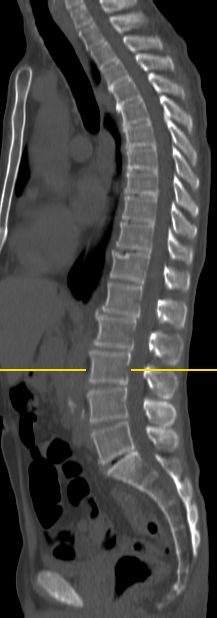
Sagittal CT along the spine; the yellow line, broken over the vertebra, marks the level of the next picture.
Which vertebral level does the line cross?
Level: L3.
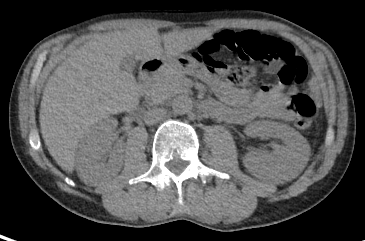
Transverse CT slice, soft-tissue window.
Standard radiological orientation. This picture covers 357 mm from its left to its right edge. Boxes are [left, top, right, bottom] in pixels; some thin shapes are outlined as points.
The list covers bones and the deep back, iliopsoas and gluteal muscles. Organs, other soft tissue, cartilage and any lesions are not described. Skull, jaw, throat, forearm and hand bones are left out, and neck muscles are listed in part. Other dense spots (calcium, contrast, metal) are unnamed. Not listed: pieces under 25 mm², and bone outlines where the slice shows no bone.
On this slice:
L3 vertebra: outline 171,121 192,128 197,140 196,157 200,163 228,176 208,174 203,180 198,174 188,176 181,181 179,190 169,175 164,176 160,188 148,180 129,182 150,169 155,134 161,125
Right 11th rib: [30, 141, 38, 148]
Right 12th rib: [66, 179, 73, 185]
Left deep back muscles: [186, 180, 252, 220]
Right deep back muscles: [106, 185, 175, 220]
Left psoas: [204, 126, 236, 169]
Right psoas: [125, 128, 146, 172]